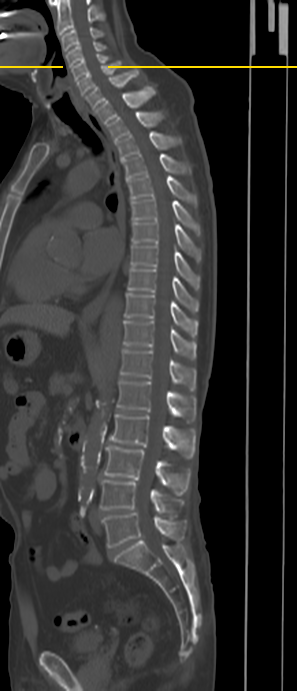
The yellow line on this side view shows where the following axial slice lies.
The line runs through the body of C5.
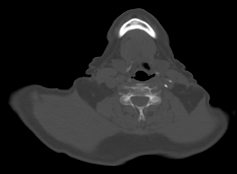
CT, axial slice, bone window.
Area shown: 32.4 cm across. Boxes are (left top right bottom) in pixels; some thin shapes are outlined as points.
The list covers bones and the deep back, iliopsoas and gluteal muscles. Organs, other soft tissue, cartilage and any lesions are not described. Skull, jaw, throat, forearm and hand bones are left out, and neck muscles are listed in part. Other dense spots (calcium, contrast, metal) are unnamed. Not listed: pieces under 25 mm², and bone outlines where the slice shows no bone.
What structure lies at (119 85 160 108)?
C5 vertebra.
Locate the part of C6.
At (137 107 144 121).
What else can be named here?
Left deep back muscles (part): (149 114 160 124)
Right deep back muscles (part): (123 121 129 124)